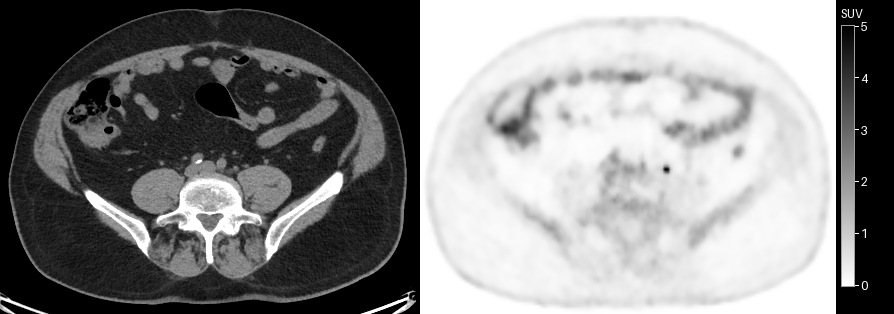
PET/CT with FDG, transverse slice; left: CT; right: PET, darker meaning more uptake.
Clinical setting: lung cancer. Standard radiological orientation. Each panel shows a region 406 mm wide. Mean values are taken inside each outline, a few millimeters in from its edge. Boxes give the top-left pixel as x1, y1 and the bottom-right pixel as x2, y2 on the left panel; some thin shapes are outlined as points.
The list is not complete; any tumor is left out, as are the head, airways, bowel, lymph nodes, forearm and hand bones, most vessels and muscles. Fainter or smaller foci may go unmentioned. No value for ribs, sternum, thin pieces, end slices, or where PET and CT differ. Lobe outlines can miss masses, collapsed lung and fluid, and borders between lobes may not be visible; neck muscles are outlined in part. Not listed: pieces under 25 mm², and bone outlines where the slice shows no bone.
Lower abdomen, at the iliac crests.
The left common iliac artery is at x1=217 y1=159 x2=225 y2=169. Right iliac artery at x1=191 y1=153 x2=202 y2=164. Left common iliac vein at x1=199 y1=161 x2=216 y2=173. The right common iliac vein is at x1=184 y1=164 x2=198 y2=177. The left paraspinal muscles are at x1=216 y1=238 x2=261 y2=276, mean SUV 0.7. Right paraspinal muscles, x1=155 y1=234 x2=204 y2=274, mean SUV 0.5. Left gluteus medius, outline 328,202 333,205 324,218 284,241 287,232 301,217, mean SUV 0.7. The right gluteus medius is at x1=94 y1=213 x2=129 y2=240. Left psoas muscle, x1=239 y1=166 x2=287 y2=210, mean SUV 0.6. Right psoas muscle, x1=133 y1=170 x2=181 y2=211, mean SUV 0.5. Left iliac bone outline 336,173 342,177 338,191 298,217 285,230 275,251 268,257 265,242 272,224 306,201: mean SUV 1.1. Right iliac bone, outline 87,191 142,224 149,239 146,254 123,226 89,201, mean SUV 1.2. Vertebrae (parts of two levels) outline 198,180 228,184 237,194 241,208 260,219 259,224 243,222 233,232 222,226 211,238 210,261 205,237 195,227 182,229 177,222 164,225 157,222 159,217 179,207 183,189 and x1=221 y1=227 x2=231 y2=233: mean SUV 1.2.